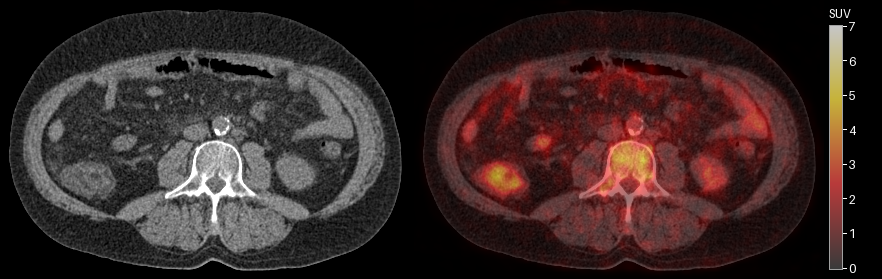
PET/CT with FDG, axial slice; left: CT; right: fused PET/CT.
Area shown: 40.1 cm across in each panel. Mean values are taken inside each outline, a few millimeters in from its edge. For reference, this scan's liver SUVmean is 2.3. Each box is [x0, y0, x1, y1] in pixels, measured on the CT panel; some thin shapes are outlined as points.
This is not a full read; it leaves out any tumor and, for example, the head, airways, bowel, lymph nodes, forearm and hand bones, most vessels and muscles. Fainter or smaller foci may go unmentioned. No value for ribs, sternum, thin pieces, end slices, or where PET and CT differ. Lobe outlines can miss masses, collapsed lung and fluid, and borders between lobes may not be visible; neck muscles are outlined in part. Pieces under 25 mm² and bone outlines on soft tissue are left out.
Abdominal level.
On this slice:
- Left kidney: [276, 157, 313, 188]; mean SUV 2.2, similar to the liver
- Aorta: [213, 115, 228, 133]; mean SUV 2.2, similar to the liver
- IVC: [183, 123, 208, 139]; mean SUV 1.5, below the liver
- Left paraspinal muscles: [222, 201, 284, 250]; mean SUV 0.9
- Right paraspinal muscles: [143, 200, 208, 247]; mean SUV 0.9
- Left psoas muscle: [242, 143, 268, 188]; mean SUV 1.1
- Right psoas muscle: [159, 141, 188, 185]; mean SUV 1.0
- Vertebra: outline 216,140 236,149 241,160 242,184 255,194 220,194 213,222 213,197 205,191 172,197 166,197 166,194 191,176 197,148 206,141; mean SUV 3.5
Further areas of uptake in the abdomen or pelvis: [77, 168, 88, 182]; SUV up to 4.8 here.